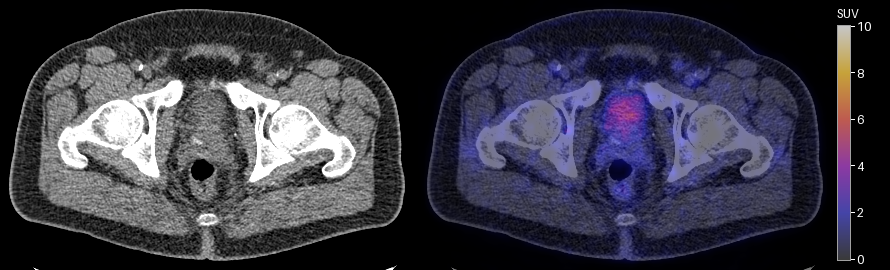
PET/CT with FDG, axial slice; left: CT; right: fused PET/CT.
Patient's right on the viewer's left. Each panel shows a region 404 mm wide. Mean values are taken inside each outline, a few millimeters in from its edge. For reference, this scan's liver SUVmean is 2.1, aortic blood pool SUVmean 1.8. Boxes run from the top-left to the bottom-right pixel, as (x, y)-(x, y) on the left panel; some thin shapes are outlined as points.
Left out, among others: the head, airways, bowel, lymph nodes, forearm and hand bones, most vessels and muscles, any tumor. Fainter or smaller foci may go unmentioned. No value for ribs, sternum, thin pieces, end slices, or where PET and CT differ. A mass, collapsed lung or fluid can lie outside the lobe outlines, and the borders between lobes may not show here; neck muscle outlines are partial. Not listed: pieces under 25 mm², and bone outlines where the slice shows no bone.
The slice passes through the pelvis.
Outlined structures:
Urinary bladder: (190, 94)-(225, 120); peak SUV 5.0 in this picture
Left femoral artery: (276, 69)-(289, 79)
Right femoral artery: (132, 60)-(141, 70)
Left femoral vein: (266, 72)-(277, 85)
Right femoral vein: (142, 66)-(152, 78)
Left gluteus maximus: (229, 171)-(369, 235); SUVmean 0.5
Right gluteus maximus: (44, 163)-(185, 235); SUVmean 0.6
Right gluteus medius: (49, 119)-(57, 134)
Left iliopsoas: (286, 72)-(328, 116); SUVmean 0.8
Right iliopsoas: (98, 63)-(132, 90); SUVmean 0.7
Left acetabulum, superior pubic ramus and ischium: outline (232, 82) (240, 83) (264, 99) (277, 100) (277, 108) (266, 114) (263, 133) (267, 139) (271, 135) (278, 145) (291, 152) (291, 161) (278, 165) (257, 181) (249, 179) (256, 164) (255, 115) (248, 108) (236, 107) (224, 86) (219, 84); SUVmean 1.1
Right acetabulum, superior pubic ramus and ischium: outline (173, 80) (180, 80) (183, 93) (175, 104) (157, 112) (154, 156) (158, 176) (153, 178) (141, 173) (122, 154) (124, 146) (137, 142) (142, 132) (149, 128) (146, 112) (133, 102) (133, 97) (158, 91); SUVmean 1.1
Coccyx or lowest sacrum: (198, 214)-(217, 224)
Left femur: (269, 104)-(355, 176); SUVmean 0.5
Right femur: (57, 99)-(143, 168); SUVmean 0.6